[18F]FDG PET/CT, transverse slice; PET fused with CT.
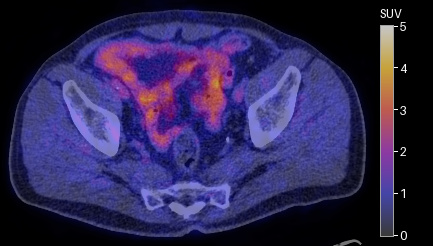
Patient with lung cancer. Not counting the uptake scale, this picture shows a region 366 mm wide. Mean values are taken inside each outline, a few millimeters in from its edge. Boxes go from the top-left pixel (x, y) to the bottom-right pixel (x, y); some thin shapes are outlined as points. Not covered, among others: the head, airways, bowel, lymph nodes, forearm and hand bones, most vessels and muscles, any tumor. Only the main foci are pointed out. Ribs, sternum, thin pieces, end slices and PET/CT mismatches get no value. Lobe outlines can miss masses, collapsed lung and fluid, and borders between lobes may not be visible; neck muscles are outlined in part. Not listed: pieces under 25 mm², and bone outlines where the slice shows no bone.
The slice passes through the pelvis.
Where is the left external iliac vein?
At (232, 83) to (243, 102).
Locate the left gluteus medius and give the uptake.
At (275, 69) to (347, 157); SUVmean 0.9.
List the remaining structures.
Left gluteus minimus: outline (309, 70) (316, 73) (316, 106) (296, 134) (281, 139) (297, 112) (304, 75); SUVmean 0.9
Left gluteus maximus: outline (341, 144) (345, 149) (345, 163) (342, 174) (336, 179) (281, 189) (242, 211) (231, 208) (232, 198) (272, 166); SUVmean 0.6
Right external iliac artery: (112, 80) to (120, 88)
Left iliopsoas: outline (288, 50) (302, 53) (302, 62) (286, 66) (267, 91) (256, 99) (246, 100) (246, 81); SUVmean 0.9
Right iliopsoas: (57, 67) to (119, 111); SUVmean 0.8
Left deep back muscles: (206, 210) to (213, 216)
Right ilium: (63, 81) to (119, 155); SUVmean 0.8
Right gluteus minimus: outline (47, 86) (56, 89) (66, 119) (94, 151) (67, 142) (50, 125) (44, 105); SUVmean 0.9
Right external iliac vein: (118, 86) to (130, 99)
Left external iliac artery: (241, 78) to (247, 85)
Sacrum: (141, 183) to (230, 217); SUVmean 0.8
Right gluteus medius: (23, 96) to (74, 168); SUVmean 0.8
Left ilium: (248, 66) to (300, 146); SUVmean 0.8
Right gluteus maximus: (30, 166) to (146, 217); SUVmean 0.7